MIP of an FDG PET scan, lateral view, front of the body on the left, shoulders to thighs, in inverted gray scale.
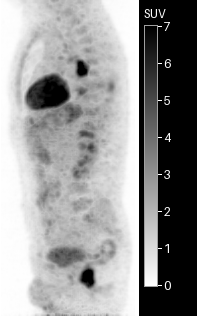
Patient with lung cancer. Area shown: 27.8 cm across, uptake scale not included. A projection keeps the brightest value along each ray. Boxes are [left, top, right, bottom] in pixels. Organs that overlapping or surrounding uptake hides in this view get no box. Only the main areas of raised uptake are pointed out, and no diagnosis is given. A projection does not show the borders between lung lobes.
Heart, [23, 60, 82, 117], peak over SUV 7, where the scale ends. The stomach is at [24, 97, 88, 177], peak SUV 5.4 in this picture. Urinary bladder, [44, 243, 88, 271], peak SUV 5.3 in this picture. The kidney region is at [66, 124, 101, 183], peak SUV 5.5 in this picture.
Focal uptake at the level of the chest, at [66, 54, 90, 81]: peak over SUV 7, where the scale ends. A focus of increased uptake lies at the level of the chest, at [75, 86, 89, 99]; peak SUV 5.0 in this picture. Focal uptake at the level of the chest, at [107, 81, 115, 92]: peak SUV 4.0 in this picture.
Further areas of uptake project over the abdomen or pelvis at [78, 266, 95, 288]; peak over SUV 7, where the scale ends.